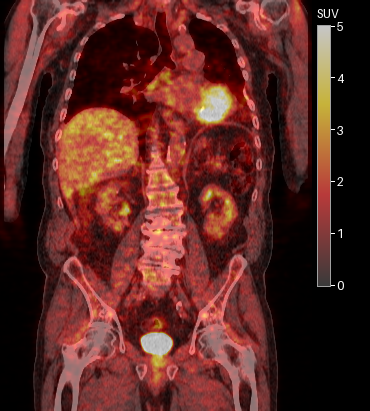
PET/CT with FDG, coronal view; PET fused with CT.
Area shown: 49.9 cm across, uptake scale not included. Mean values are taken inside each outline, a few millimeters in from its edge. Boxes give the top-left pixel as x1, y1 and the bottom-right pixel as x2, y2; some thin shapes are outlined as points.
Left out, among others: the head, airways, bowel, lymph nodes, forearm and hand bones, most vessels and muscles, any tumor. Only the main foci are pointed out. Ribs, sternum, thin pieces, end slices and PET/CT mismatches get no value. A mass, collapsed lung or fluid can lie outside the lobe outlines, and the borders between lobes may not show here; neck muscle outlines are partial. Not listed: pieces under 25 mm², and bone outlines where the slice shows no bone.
The plane lies in the middle of the trunk.
[{"structure": "left adrenal", "location": "x1=194 y1=171 x2=198 y2=174"}, {"structure": "right adrenal", "location": "x1=133 y1=163 x2=138 y2=172"}, {"structure": "bladder", "location": "x1=140 y1=334 x2=171 y2=352", "uptake": "peak above the display maximum of SUV 5"}, {"structure": "left kidney", "location": "x1=197 y1=184 x2=236 y2=235", "uptake": "mean SUV 2.3"}, {"structure": "right kidney", "location": "x1=96 y1=182 x2=126 y2=230", "uptake": "mean SUV 2.2"}, {"structure": "liver", "location": "x1=58 y1=109 x2=138 y2=198", "uptake": "mean SUV 2.6"}, {"structure": "lower lobe of the right lung", "location": "outline 77,71 99,71 100,73 116,75 117,77 128,77 129,83 128,85 122,85 121,91 131,96 142,96 149,103 154,103 153,112 145,120 143,157 140,149 141,120 138,117 130,119 128,115 114,108 90,106 74,113 65,121 and x1=134 y1=77 x2=139 y2=80", "uptake": "mean SUV 0.6"}, {"structure": "upper lobe of the left lung", "location": "x1=190 y1=19 x2=245 y2=104", "uptake": "mean SUV 0.6"}, {"structure": "upper lobe of the right lung", "location": "x1=77 y1=17 x2=156 y2=78", "uptake": "mean SUV 0.5"}, {"structure": "pancreas", "location": "x1=213 y1=158 x2=227 y2=170"}, {"structure": "stomach with its contents", "location": "x1=194 y1=135 x2=206 y2=151"}, {"structure": "heart muscle", "location": "x1=195 y1=84 x2=235 y2=125", "uptake": "mean SUV 4.0"}, {"structure": "left atrium", "location": "x1=158 y1=79 x2=203 y2=113", "uptake": "mean SUV 1.9"}, {"structure": "left ventricle", "location": "x1=196 y1=92 x2=223 y2=117", "uptake": "mean SUV 4.8"}, {"structure": "aorta", "location": "x1=167 y1=129 x2=184 y2=168 and x1=174 y1=36 x2=192 y2=50", "uptake": "mean SUV 1.7"}, {"structure": "left iliac artery", "location": "x1=176 y1=302 x2=184 y2=316"}, {"structure": "left iliac vein", "location": "x1=176 y1=285 x2=189 y2=311 and x1=183 y1=313 x2=185 y2=318", "uptake": "mean SUV 0.9"}, {"structure": "right iliac vein", "location": "x1=124 y1=283 x2=137 y2=305"}, {"structure": "portal or splenic vein", "location": "x1=205 y1=160 x2=208 y2=162"}, {"structure": "pulmonary artery", "location": "x1=183 y1=54 x2=199 y2=70", "uptake": "mean SUV 1.4"}, {"structure": "left gluteus medius", "location": "x1=240 y1=270 x2=262 y2=335", "uptake": "mean SUV 1.1"}, {"structure": "right gluteus medius", "location": "x1=45 y1=278 x2=69 y2=344", "uptake": "mean SUV 1.0"}, {"structure": "left gluteus minimus", "location": "x1=226 y1=287 x2=245 y2=339", "uptake": "mean SUV 0.9"}, {"structure": "right gluteus minimus", "location": "x1=63 y1=283 x2=86 y2=335", "uptake": "mean SUV 1.0"}, {"structure": "left iliopsoas muscle", "location": "x1=183 y1=218 x2=228 y2=307", "uptake": "mean SUV 1.2"}, {"structure": "right iliopsoas muscle", "location": "outline 136,216 140,216 139,252 135,257 133,271 126,286 123,287 114,307 110,307 87,281 84,272 85,270 91,270 101,282 107,283 110,281 115,255 120,247 122,238 127,234", "uptake": "mean SUV 1.3"}, {"structure": "left iliac bone and acetabulum", "location": "outline 233,255 242,255 246,265 240,277 232,285 226,298 222,313 222,322 225,327 222,331 211,331 199,341 196,341 194,343 194,352 190,354 190,343 197,322 197,315 227,281 230,259", "uptake": "mean SUV 1.5"}, {"structure": "left ischiopubic ramus", "location": "x1=166 y1=364 x2=176 y2=380", "uptake": "mean SUV 1.3"}, {"structure": "right iliac bone and acetabulum", "location": "outline 73,255 81,265 82,273 95,291 95,294 114,310 121,330 123,352 119,348 119,343 115,339 113,341 109,333 90,329 88,326 91,317 86,298 79,285 72,281 68,274 63,271 66,259", "uptake": "mean SUV 1.4"}, {"structure": "right ischiopubic ramus", "location": "x1=136 y1=364 x2=146 y2=378", "uptake": "mean SUV 1.1"}, {"structure": "right clavicle", "location": "x1=80 y1=0 x2=86 y2=1"}, {"structure": "left femur", "location": "x1=199 y1=330 x2=257 y2=410", "uptake": "mean SUV 0.8"}, {"structure": "right femur", "location": "x1=54 y1=328 x2=114 y2=410", "uptake": "mean SUV 0.8"}, {"structure": "left humerus", "location": "x1=259 y1=0 x2=288 y2=25", "uptake": "mean SUV 0.7"}, {"structure": "right humerus", "location": "outline 32,0 58,0 60,16 48,24 43,34 22,106 4,151 5,120 15,97 32,35 33,19 30,12", "uptake": "mean SUV 0.6"}, {"structure": "left scapula", "location": "x1=235 y1=0 x2=265 y2=29", "uptake": "mean SUV 1.3"}, {"structure": "right scapula", "location": "x1=57 y1=0 x2=83 y2=29", "uptake": "mean SUV 1.4"}, {"structure": "vertebrae (parts of 7 levels)", "location": "x1=151 y1=152 x2=162 y2=166 and x1=147 y1=169 x2=172 y2=187 and x1=146 y1=188 x2=181 y2=209 and x1=146 y1=210 x2=184 y2=228 and x1=143 y1=231 x2=184 y2=250 and x1=143 y1=244 x2=181 y2=267 and x1=139 y1=266 x2=175 y2=284", "uptake": "mean SUV 2.0"}, {"structure": "right ribs", "location": "x1=110 y1=15 x2=123 y2=20 and x1=94 y1=23 x2=104 y2=29 and x1=80 y1=38 x2=87 y2=44 and x1=74 y1=53 x2=79 y2=61 and x1=69 y1=71 x2=75 y2=80 and x1=65 y1=88 x2=70 y2=100 and x1=60 y1=109 x2=65 y2=121 and x1=55 y1=129 x2=60 y2=142 and x1=52 y1=158 x2=56 y2=170 and x1=58 y1=197 x2=62 y2=207"}, {"structure": "left ribs", "location": "x1=197 y1=13 x2=210 y2=20 and x1=216 y1=24 x2=227 y2=31 and x1=232 y1=39 x2=237 y2=48 and x1=238 y1=58 x2=243 y2=67 and x1=243 y1=71 x2=246 y2=80 and x1=247 y1=99 x2=253 y2=110 and x1=253 y1=116 x2=258 y2=128 and x1=255 y1=137 x2=260 y2=147 and x1=257 y1=158 x2=260 y2=168 and x1=251 y1=190 x2=256 y2=200"}]
Increased uptake in or close to the left kidney lies at x1=207 y1=191 x2=210 y2=196; SUV up to 4.8 here. Increased uptake in or close to the right kidney lies at x1=124 y1=208 x2=128 y2=211; SUV up to 4.6 here.
Focal uptake in the chest, near the midline, at x1=149 y1=81 x2=156 y2=87: SUV up to 3.5 here. A focus of increased uptake lies in the chest, near the midline, at x1=165 y1=71 x2=168 y2=76; SUV up to 3.3 here.